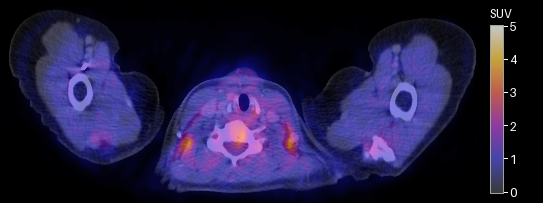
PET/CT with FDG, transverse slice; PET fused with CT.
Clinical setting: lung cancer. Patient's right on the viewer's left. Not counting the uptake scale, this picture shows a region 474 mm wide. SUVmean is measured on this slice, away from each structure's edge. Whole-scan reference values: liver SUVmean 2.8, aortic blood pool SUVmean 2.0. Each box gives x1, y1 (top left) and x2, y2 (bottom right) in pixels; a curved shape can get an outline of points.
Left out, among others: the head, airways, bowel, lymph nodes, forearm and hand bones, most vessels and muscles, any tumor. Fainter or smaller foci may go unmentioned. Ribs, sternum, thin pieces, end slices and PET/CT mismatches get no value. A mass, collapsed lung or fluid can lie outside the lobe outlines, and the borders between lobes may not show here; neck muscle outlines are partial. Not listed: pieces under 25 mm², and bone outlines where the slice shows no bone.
The slice passes through the middle of the neck.
Right thyroid lobe at x1=218 y1=100 x2=226 y2=112. Left deep back muscles (part) at x1=243 y1=158 x2=260 y2=173. Right deep back muscles (part) x1=199 y1=155 x2=223 y2=171: SUVmean about 1.6. Left clavicle at x1=364 y1=149 x2=369 y2=157. Left humerus x1=390 y1=83 x2=416 y2=122: SUVmean about 0.9. Right humerus x1=69 y1=74 x2=92 y2=112: SUVmean about 0.9. Left scapula x1=370 y1=137 x2=394 y2=161: SUVmean about 1.5. Cervical vertebrae (parts of two levels), x1=209 y1=121 x2=265 y2=164 and x1=207 y1=138 x2=217 y2=144, SUVmean about 2.4.